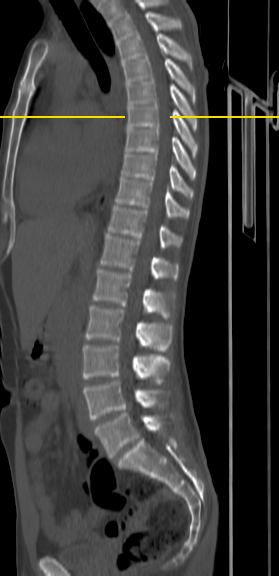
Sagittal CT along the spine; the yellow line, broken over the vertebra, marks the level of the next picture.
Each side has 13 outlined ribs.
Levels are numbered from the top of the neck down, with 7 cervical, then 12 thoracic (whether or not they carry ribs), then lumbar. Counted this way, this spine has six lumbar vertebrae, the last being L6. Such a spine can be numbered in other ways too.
Level: T8.
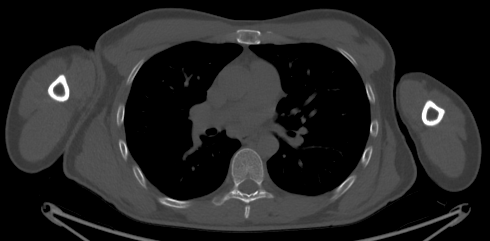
Transverse CT slice, bone window.
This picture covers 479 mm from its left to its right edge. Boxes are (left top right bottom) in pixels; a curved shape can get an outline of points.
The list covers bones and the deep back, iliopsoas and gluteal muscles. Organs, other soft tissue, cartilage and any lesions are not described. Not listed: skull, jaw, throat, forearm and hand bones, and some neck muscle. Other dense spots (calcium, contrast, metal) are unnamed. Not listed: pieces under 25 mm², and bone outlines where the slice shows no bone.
[{"structure": "part of T7", "location": "(245 205 249 216)"}, {"structure": "T8", "location": "(213 149 274 204)"}, {"structure": "left rib 4", "location": "(340 50 357 66)"}, {"structure": "left rib 5", "location": "(366 86 374 103)"}, {"structure": "left rib 6", "location": "(370 122 377 137)"}, {"structure": "left rib 7", "location": "(362 148 371 167)"}, {"structure": "left rib 8", "location": "(330 177 353 199)"}, {"structure": "right rib 4", "location": "(126 62 140 85)"}, {"structure": "right rib 5", "location": "(117 107 123 127)"}, {"structure": "right rib 6", "location": "(119 141 127 160)"}, {"structure": "right rib 7", "location": "(134 168 146 188)"}, {"structure": "right rib 8", "location": "(160 198 191 207)"}, {"structure": "sternum", "location": "(234 29 262 44)"}, {"structure": "left humerus", "location": "(421 99 444 126)"}, {"structure": "right humerus", "location": "(48 74 69 101)"}, {"structure": "left paraspinal muscles", "location": "(252 201 297 218)"}, {"structure": "right paraspinal muscles", "location": "(203 200 242 219)"}]